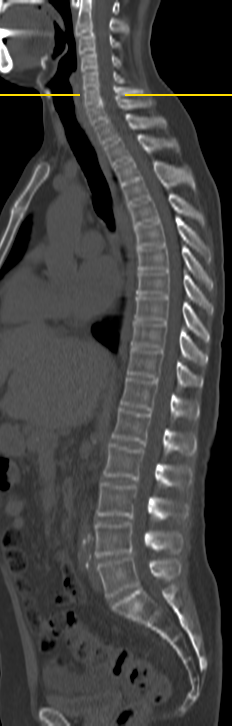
Sagittal CT along the spine; the yellow line, broken over the vertebra, marks the level of the next picture.
The slice is at C6.
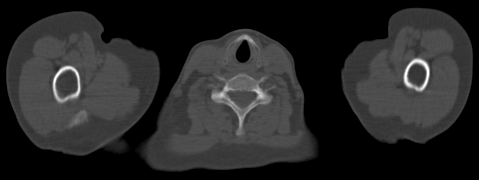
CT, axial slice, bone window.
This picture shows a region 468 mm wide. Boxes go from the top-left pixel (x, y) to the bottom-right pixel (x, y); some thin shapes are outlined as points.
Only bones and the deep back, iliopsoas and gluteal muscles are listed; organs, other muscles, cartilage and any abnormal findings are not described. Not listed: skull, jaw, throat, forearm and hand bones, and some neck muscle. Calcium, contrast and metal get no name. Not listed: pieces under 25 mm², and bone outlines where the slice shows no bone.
C6 at outline (238, 74) (246, 74) (256, 81) (266, 76) (258, 84) (262, 90) (274, 85) (267, 91) (272, 96) (267, 103) (256, 104) (244, 114) (241, 133) (236, 133) (239, 118) (233, 108) (211, 98) (220, 94) (225, 86) (218, 76) (230, 79). Part of C7 at (211, 90) to (220, 95). The left humerus is at (403, 57) to (429, 92). Right humerus: (52, 65) to (80, 105). The right scapula is at (69, 111) to (85, 126). Left paraspinal muscles (part) at (247, 111) to (270, 137). The right paraspinal muscles (part) are at (205, 111) to (229, 135).